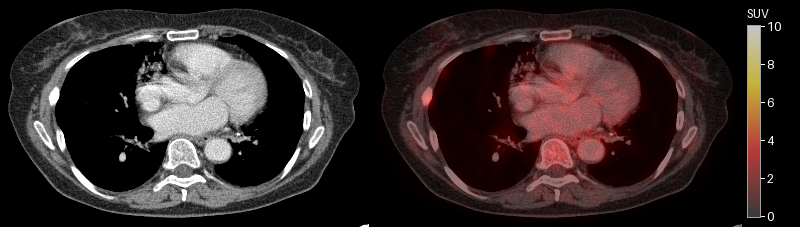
18F-FDG PET/CT, axial slice; CT on the left, PET fused with CT on the right.
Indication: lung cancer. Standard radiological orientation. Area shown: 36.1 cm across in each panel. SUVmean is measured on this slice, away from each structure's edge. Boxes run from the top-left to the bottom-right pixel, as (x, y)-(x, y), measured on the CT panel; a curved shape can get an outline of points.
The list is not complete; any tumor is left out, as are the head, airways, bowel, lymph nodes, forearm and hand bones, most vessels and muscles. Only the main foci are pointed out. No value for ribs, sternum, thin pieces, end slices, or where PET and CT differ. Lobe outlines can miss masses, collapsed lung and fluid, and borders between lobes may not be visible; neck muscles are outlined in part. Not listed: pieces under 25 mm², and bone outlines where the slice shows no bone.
The slice passes through the chest.
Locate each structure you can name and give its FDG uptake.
| Structure | Location | Uptake |
|---|---|---|
| left lower lobe | (215, 105)-(302, 186) | SUVmean about 0.5 |
| right lower lobe | (60, 119)-(166, 190) and (134, 125)-(151, 139) | SUVmean about 0.6 |
| right middle lobe | (55, 51)-(140, 127) | SUVmean about 0.5 |
| left upper lobe | outline (235, 36) (250, 37) (287, 60) (302, 85) (303, 106) (292, 104) (258, 118) (269, 103) (268, 74) (245, 47) (224, 39) | SUVmean about 0.4 |
| right upper lobe | (100, 44)-(156, 58) | - |
| myocardium | (209, 64)-(262, 118) | SUVmean about 1.5 |
| left atrium | (155, 96)-(228, 133) | SUVmean about 2.0 |
| right atrium | (135, 67)-(159, 106) | SUVmean about 1.7 |
| left ventricle | (220, 77)-(248, 106) | - |
| right ventricle | (178, 44)-(234, 75) | SUVmean about 1.5 |
| aorta | (160, 71)-(196, 96) and (204, 137)-(231, 161) | SUVmean about 2.2 |
| left deep back muscles | (189, 185)-(231, 203) | SUVmean about 0.9 |
| right deep back muscles | (140, 187)-(179, 203) | SUVmean about 0.9 |
| left scapula | (309, 127)-(323, 146) | - |
| right scapula | (35, 122)-(51, 146) | - |
| sternum | (167, 30)-(198, 40) | - |
| vertebrae (parts of two levels) | (167, 139)-(199, 169) and (154, 174)-(205, 190) and (181, 190)-(186, 200) | SUVmean about 2.9 |
| right ribs | (66, 53)-(86, 69) and (49, 88)-(57, 106) and (57, 131)-(65, 150) and (72, 168)-(113, 198) | - |
| left ribs | (268, 45)-(288, 58) and (303, 82)-(311, 98) and (303, 111)-(310, 129) and (281, 150)-(297, 178) and (206, 172)-(227, 186) | - |